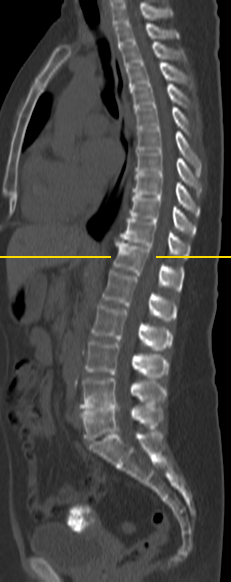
Sagittal CT along the spine; the yellow line, broken over the vertebra, marks the level of the next picture.
The line crosses the T12 vertebral body.
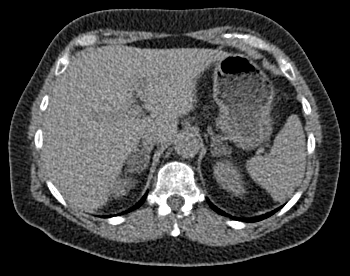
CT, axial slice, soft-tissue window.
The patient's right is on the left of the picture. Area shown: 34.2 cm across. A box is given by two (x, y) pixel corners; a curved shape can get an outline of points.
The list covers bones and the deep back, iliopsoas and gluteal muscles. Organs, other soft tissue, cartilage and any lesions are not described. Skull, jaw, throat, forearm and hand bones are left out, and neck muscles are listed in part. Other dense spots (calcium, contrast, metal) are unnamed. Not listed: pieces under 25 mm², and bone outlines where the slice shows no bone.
[{"structure": "part of T11", "location": "(171, 225)-(178, 235)"}, {"structure": "T12", "location": "(153, 162)-(198, 214)"}, {"structure": "left rib 7", "location": "(282, 62)-(293, 78)"}, {"structure": "left rib 8", "location": "(302, 98)-(309, 112)"}, {"structure": "left rib 9", "location": "(308, 133)-(313, 150)"}, {"structure": "left rib 10", "location": "(279, 191)-(301, 214)"}, {"structure": "left rib 11", "location": "(228, 221)-(244, 227)"}, {"structure": "right rib 7", "location": "(56, 59)-(67, 73)"}, {"structure": "right rib 8", "location": "(40, 96)-(47, 109)"}, {"structure": "right rib 9", "location": "(36, 130)-(41, 146)"}, {"structure": "right rib 10", "location": "(47, 181)-(64, 204)"}, {"structure": "right rib 11", "location": "(108, 218)-(123, 223)"}, {"structure": "right rib 12", "location": "(148, 195)-(153, 202)"}, {"structure": "left paraspinal muscles", "location": "(182, 213)-(240, 243)"}, {"structure": "right paraspinal muscles", "location": "(108, 213)-(169, 238)"}]